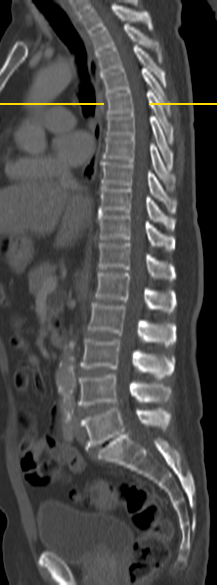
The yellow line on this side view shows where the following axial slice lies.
The line runs through the body of T6.
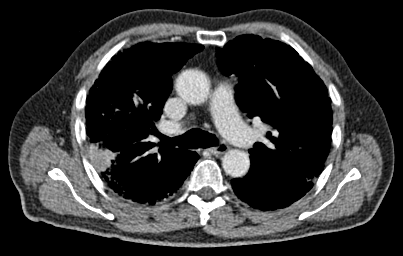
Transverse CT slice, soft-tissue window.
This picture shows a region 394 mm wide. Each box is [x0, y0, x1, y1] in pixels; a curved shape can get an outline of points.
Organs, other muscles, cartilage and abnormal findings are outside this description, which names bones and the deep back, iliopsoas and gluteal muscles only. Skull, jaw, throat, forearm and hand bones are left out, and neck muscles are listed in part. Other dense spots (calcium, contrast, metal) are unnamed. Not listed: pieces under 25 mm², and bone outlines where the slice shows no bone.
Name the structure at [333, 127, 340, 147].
Left 5th rib.
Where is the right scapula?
Outline 55,168 64,174 75,193 86,204 103,213 111,214 112,218 108,218 78,201 63,180 54,179 49,175 49,172.
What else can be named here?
Right 5th rib: [76, 120, 84, 142]
Left scapula: outline 354,168 359,172 360,176 358,178 345,182 335,197 325,206 300,218 301,214 313,211 328,201 334,195 339,184
Sternum: [197, 31, 225, 44]
Right 6th rib: [84, 160, 106, 196]
Right 3rd rib: [98, 42, 123, 69]
Left 4th rib: [330, 85, 340, 104]
T6 vertebra: [190, 160, 223, 192] and [188, 197, 224, 213]
Part of T5: [201, 214, 207, 224]
Right 4th rib: [76, 90, 84, 109]
Left 6th rib: [315, 165, 331, 195]
Right 7th rib: [179, 187, 189, 199]
Left deep back muscles: [210, 208, 241, 230]
Right deep back muscles: [161, 205, 198, 226]
Left 3rd rib: [289, 42, 312, 64]